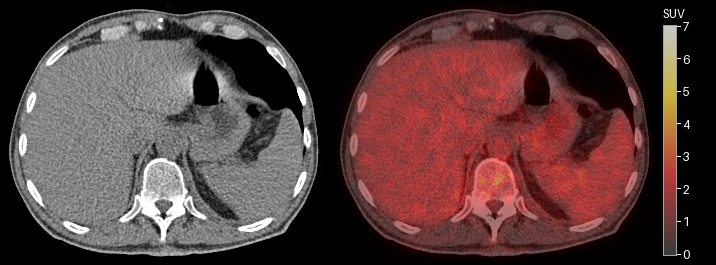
18F-FDG PET/CT, axial view; left: CT; right: fused PET/CT.
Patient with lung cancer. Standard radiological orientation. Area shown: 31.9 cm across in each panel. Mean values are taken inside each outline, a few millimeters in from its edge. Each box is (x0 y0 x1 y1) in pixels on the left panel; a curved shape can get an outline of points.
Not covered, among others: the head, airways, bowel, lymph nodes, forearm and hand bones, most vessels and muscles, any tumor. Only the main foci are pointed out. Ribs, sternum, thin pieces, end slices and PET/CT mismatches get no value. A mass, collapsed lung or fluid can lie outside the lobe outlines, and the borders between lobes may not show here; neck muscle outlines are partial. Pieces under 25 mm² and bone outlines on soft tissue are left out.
Abdomen.
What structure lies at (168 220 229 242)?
Left paraspinal muscles, mean SUV 0.8.
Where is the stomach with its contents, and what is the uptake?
At (185 68 250 161); mean SUV 1.6.
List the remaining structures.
Spleen: (202 111 301 219); mean SUV 2.1
Vertebrae (parts of two levels): (140 159 187 215) and (150 213 181 239); mean SUV 2.5
IVC: (126 137 144 153)
Right ribs: (46 46 67 64) and (26 92 35 110) and (19 134 25 153) and (26 180 42 205) and (119 196 141 221) and (63 222 87 232)
Right paraspinal muscles: (105 222 158 242); mean SUV 0.8
Liver: (26 40 193 222); mean SUV 1.9
Aorta: (156 129 182 156); mean SUV 1.9
Left ribs: (271 51 284 65) and (297 88 304 104) and (303 128 310 145) and (294 171 306 195) and (186 197 205 218) and (239 217 272 230)